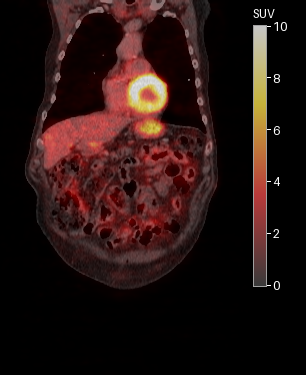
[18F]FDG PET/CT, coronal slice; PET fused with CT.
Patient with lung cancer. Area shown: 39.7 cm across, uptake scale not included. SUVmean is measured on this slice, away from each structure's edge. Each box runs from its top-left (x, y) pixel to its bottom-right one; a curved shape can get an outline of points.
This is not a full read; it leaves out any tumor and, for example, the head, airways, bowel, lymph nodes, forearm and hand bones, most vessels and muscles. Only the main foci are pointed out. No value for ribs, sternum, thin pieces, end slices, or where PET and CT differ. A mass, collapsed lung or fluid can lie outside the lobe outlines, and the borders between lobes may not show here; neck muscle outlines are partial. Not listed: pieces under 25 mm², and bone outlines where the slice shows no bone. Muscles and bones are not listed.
The plane lies in the front part of the trunk.
Outlined structures:
Liver: (43, 114) to (132, 168); SUVmean 2.9
Left lower lobe: (193, 124) to (204, 132)
Right middle lobe: (43, 66) to (108, 130); SUVmean 0.5
Left upper lobe: (143, 17) to (201, 125); SUVmean 0.5
Right upper lobe: (62, 13) to (121, 66); SUVmean 0.4
Stomach: (134, 122) to (164, 138) and (82, 148) to (100, 156); SUVmean 5.3
Left thyroid lobe: (136, 0) to (138, 3)
Right thyroid lobe: (122, 0) to (124, 3)
Myocardium: (129, 75) to (168, 119); SUVmean 8.1
Right atrium: (100, 67) to (115, 106); SUVmean 2.1
Left ventricle: (137, 81) to (163, 113); SUVmean 6.3
Right ventricle: (110, 62) to (150, 113); SUVmean 3.4
Aorta: (117, 34) to (140, 57); SUVmean 1.9
Pulmonary artery: (134, 58) to (149, 66)